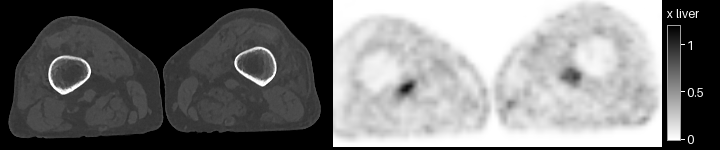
18F-FDG PET/CT, axial view (bone window); CT on the left, PET in inverted gray scale on the right.
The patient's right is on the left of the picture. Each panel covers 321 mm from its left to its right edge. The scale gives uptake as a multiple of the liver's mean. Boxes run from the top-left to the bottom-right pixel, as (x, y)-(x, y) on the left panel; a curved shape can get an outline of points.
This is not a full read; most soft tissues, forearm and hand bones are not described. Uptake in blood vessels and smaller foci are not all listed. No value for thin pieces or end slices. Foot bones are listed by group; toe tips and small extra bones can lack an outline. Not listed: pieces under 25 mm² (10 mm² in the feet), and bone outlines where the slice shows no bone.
The slice passes through the thighs.
Outlined structures:
- Left femur: (234, 46)-(276, 86); mean uptake 0.1 times the liver's
- Right femur: (47, 54)-(91, 94); mean uptake 0.2 times the liver's away from the focus
There is a focus of increased uptake at the edge of the right femur (peak uptake 1.1 times the liver's mean), at (67, 83)-(79, 93). A blood vessel, other physiologic uptake, inflammation or a lesion can look like this.